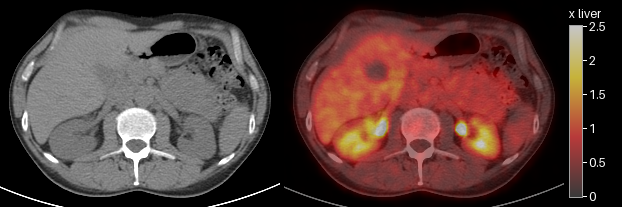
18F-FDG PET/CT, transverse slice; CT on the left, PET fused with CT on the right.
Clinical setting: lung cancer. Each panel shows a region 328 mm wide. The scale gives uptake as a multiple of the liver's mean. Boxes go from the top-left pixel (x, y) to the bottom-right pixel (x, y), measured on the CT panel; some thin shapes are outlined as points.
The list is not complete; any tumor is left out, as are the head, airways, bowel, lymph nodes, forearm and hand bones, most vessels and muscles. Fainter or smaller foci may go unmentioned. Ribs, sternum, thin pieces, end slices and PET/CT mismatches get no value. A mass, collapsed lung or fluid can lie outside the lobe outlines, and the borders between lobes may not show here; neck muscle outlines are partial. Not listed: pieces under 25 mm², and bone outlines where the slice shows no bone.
Abdominal level.
The gallbladder is at (96, 65) to (109, 81). The left kidney is at (178, 116) to (214, 158), mean uptake 1.7 times the liver's. Right kidney (49, 119) to (95, 158): mean uptake 1.6 times the liver's. Liver, (27, 27) to (166, 144), here 0.9 times the whole liver's mean. Pancreas, (121, 60) to (160, 83), mean uptake 0.8 times the liver's. The spleen is at (219, 106) to (248, 154). The stomach is at (146, 32) to (198, 65), mean uptake 0.3 times the liver's. Aorta (135, 86) to (154, 106): mean uptake 0.9 times the liver's. Inferior vena cava, (109, 84) to (128, 103), mean uptake 0.9 times the liver's. Left deep back muscles, (140, 158) to (197, 188), mean uptake 0.4 times the liver's. Right deep back muscles (70, 160) to (132, 188): mean uptake 0.4 times the liver's. The left psoas is at (156, 115) to (168, 146), mean uptake 0.3 times the liver's. Right psoas, (103, 117) to (116, 148), mean uptake 0.4 times the liver's. Vertebra, (117, 109) to (155, 142) and outline (123, 146) (133, 153) (149, 148) (170, 156) (150, 151) (146, 156) (141, 157) (136, 165) (137, 184) (135, 184) (134, 161) (121, 150), mean uptake 0.7 times the liver's. Right ribs: (22, 112) to (26, 129) and (44, 153) to (56, 162). Left ribs: (250, 116) to (254, 132) and (220, 154) to (233, 164).
Increased uptake in or close to the left kidney lies at (172, 123) to (182, 134) and (191, 139) to (201, 148); brightest of these: peak above 2.5 times the liver's mean, the top of the scale. Increased uptake in or close to the right kidney lies at (63, 136) to (71, 140), (72, 144) to (79, 149) and (88, 119) to (102, 135); brightest of these: peak above 2.5 times the liver's mean, the top of the scale.